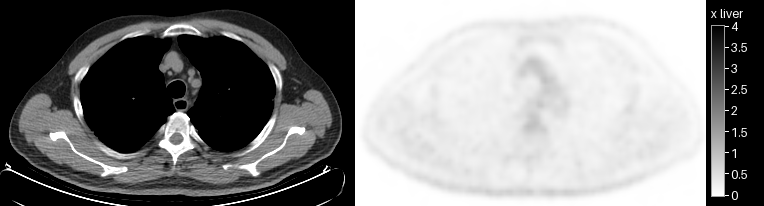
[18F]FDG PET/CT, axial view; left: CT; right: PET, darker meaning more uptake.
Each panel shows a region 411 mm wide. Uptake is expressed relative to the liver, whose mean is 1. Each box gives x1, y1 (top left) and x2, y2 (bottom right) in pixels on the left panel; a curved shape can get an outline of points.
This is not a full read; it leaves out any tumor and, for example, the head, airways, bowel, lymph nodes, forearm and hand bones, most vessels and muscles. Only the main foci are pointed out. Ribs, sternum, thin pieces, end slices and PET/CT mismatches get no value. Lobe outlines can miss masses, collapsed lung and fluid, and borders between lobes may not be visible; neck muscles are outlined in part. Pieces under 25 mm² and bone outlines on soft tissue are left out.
Chest.
Outlined structures:
- Left lower lobe: x1=234 y1=123 x2=261 y2=147
- Left upper lobe: x1=179 y1=35 x2=274 y2=151; mean uptake 0.2 times the liver's
- Right upper lobe: x1=80 y1=36 x2=174 y2=151; mean uptake 0.2 times the liver's
- Left deep back muscles: x1=179 y1=151 x2=205 y2=171; mean uptake 0.3 times the liver's
- Right deep back muscles: x1=143 y1=149 x2=170 y2=170; mean uptake 0.4 times the liver's
- Left scapula: outline 291,127 301,127 304,130 300,134 290,134 279,149 261,159 256,165 259,172 257,174 253,174 244,167 224,167 227,164 243,165 260,159 283,143
- Right scapula: outline 58,131 65,133 79,153 103,164 126,169 103,175 103,169 98,163 75,152 64,138 52,139 50,134
- Sternum: x1=163 y1=24 x2=200 y2=35
- Vertebra: x1=159 y1=113 x2=198 y2=163
- Right ribs: x1=122 y1=33 x2=135 y2=39 and x1=75 y1=68 x2=87 y2=81 and x1=75 y1=99 x2=82 y2=119 and x1=103 y1=148 x2=115 y2=153
- Left ribs: x1=227 y1=33 x2=241 y2=40 and x1=270 y1=67 x2=281 y2=89 and outline 272,119 274,121 262,141 256,147 243,153 251,147 253,140 and x1=190 y1=127 x2=201 y2=142